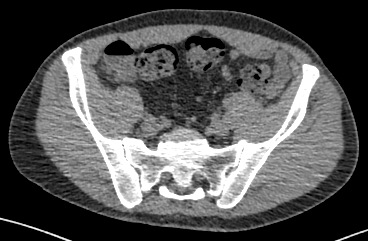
Axial CT, soft-tissue window.
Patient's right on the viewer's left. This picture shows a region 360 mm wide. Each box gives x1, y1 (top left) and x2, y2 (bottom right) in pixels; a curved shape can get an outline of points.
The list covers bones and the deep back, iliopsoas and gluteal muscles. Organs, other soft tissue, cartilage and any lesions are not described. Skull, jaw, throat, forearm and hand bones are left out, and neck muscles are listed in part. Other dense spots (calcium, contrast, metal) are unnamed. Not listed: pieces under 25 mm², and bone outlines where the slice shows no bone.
Pelvis.
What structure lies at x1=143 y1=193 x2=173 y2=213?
Right deep back muscles.
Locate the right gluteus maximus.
Outline 49,151 61,154 72,164 98,177 110,188 114,203 103,203 80,186 52,160.
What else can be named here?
Right ilium: outline 77,47 81,48 79,64 94,124 111,139 121,140 125,160 138,174 141,201 135,206 126,207 120,201 105,157 72,104 68,71 62,56
Left gluteus medius: outline 328,90 333,91 338,99 339,143 336,152 330,158 313,161 271,180 256,183 257,174 266,162 313,126 319,115 320,100
Sacrum: x1=123 y1=138 x2=242 y2=195 and x1=161 y1=187 x2=205 y2=199
Left ilium: outline 305,64 318,70 318,78 308,93 301,121 268,153 238,203 220,207 217,201 222,196 226,179 239,166 243,140 259,144 282,126 302,87
Left gluteus minimus: outline 319,82 321,98 315,118 304,132 292,141 283,143 302,121 311,91
Right gluteus minimus: outline 59,68 64,71 68,98 82,127 72,123 60,106 57,96
Left deep back muscles: x1=185 y1=201 x2=215 y2=215
Right gluteus medius: x1=35 y1=87 x2=107 y2=176
Right iliopsoas: x1=85 y1=73 x2=142 y2=136
Left iliopsoas: x1=223 y1=76 x2=301 y2=139
Left gluteus maximus: outline 323,164 330,164 327,173 304,192 256,212 240,212 243,202 254,191 292,181